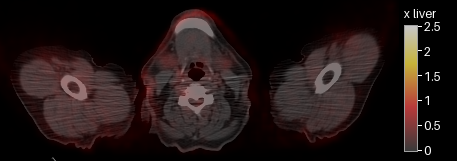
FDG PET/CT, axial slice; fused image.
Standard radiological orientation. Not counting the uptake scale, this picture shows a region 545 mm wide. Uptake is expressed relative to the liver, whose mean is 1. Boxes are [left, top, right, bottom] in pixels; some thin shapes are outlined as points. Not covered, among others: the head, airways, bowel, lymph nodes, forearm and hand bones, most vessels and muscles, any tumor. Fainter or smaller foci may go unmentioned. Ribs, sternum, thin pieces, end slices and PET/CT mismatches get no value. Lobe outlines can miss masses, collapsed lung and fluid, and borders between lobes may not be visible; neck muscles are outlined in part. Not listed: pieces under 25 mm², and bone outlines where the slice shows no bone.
Level of the middle cervical spine.
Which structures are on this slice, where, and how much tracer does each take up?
[{"structure": "left humerus", "location": "[315, 63, 340, 93]", "uptake": "mean uptake 0.1 times the liver's"}, {"structure": "right humerus", "location": "[61, 75, 86, 99]", "uptake": "mean uptake 0.2 times the liver's"}, {"structure": "cervical vertebrae (parts of two levels)", "location": "[190, 84, 200, 90] and [178, 87, 212, 115]"}]